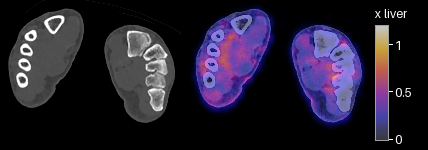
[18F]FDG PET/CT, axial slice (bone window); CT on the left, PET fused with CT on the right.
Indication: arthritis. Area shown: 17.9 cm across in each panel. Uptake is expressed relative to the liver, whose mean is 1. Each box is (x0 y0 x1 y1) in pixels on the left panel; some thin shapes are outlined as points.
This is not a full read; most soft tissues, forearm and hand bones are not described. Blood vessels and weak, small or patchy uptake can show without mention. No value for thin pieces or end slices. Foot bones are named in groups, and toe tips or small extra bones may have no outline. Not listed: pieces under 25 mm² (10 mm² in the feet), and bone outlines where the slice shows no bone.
Ankle or foot level.
Left metatarsal bones, (126 29 168 111), mean uptake 0.2 times the liver's. Right metatarsal bones, (15 29 39 88) and (42 14 65 34), mean uptake 0.2 times the liver's.